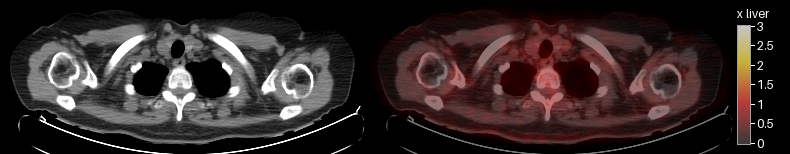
18F-FDG PET/CT, axial view; CT on the left, PET fused with CT on the right.
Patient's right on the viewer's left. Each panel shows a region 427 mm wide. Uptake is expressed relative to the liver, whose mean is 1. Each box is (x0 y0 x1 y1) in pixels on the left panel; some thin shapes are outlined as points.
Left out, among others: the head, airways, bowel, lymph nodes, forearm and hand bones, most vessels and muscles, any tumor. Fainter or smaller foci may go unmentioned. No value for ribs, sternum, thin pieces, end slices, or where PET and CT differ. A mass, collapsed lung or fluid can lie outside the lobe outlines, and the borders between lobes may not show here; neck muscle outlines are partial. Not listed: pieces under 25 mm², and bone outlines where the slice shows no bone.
The slice passes through the thoracic inlet.
Left upper lobe (187 60 229 95): mean uptake 0.2 times the liver's. The right upper lobe is at (134 63 167 94). Left thyroid lobe at (178 35 193 51). The right thyroid lobe is at (164 35 178 52). Left deep back muscles (184 101 204 118): mean uptake 0.4 times the liver's. Right deep back muscles, (153 100 175 117), mean uptake 0.3 times the liver's. Left clavicle: outline 218,37 222,37 232,43 241,53 246,63 242,64 220,44 216,40. Right clavicle at outline 135,37 140,39 110,68 110,60 114,53 125,42. Left humerus, (282 63 312 99), mean uptake 0.1 times the liver's. Right humerus, (49 52 78 88), mean uptake 0.2 times the liver's. The left scapula is at (261 71 277 93) and (281 101 302 117). Right scapula at (81 64 97 87) and (56 94 74 108). The vertebrae (parts of two levels) are at (168 70 191 88) and outline 191,94 193,95 193,98 184,103 181,108 181,117 180,119 177,119 177,106 172,100 167,99 165,95 182,99 and (156 101 161 106), mean uptake 0.8 times the liver's. Right ribs at (131 63 141 72) and (126 85 134 94). Left ribs at (222 64 231 74) and (228 87 237 96).